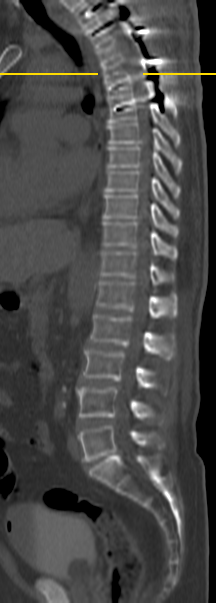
The yellow line on this side view shows where the following axial slice lies.
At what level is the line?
Level: T4.
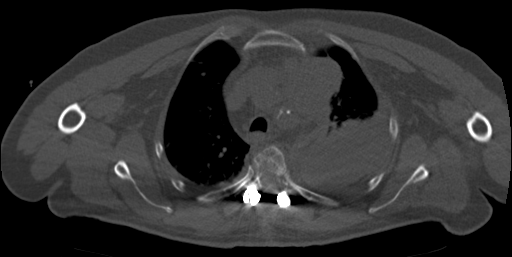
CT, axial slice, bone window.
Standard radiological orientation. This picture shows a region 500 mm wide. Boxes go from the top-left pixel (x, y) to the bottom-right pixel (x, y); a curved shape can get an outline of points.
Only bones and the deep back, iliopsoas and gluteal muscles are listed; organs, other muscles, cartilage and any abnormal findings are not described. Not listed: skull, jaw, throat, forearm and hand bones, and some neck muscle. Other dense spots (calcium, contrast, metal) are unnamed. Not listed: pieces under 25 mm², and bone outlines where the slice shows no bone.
[{"structure": "T4", "location": "(253, 146) to (286, 175)"}, {"structure": "sternum", "location": "(244, 30) to (304, 52)"}, {"structure": "left humerus", "location": "(466, 111) to (491, 142)"}, {"structure": "right humerus", "location": "(58, 102) to (86, 133)"}, {"structure": "left scapula", "location": "outline (421, 162) (427, 167) (427, 174) (423, 179) (409, 183) (392, 202) (372, 213) (369, 212) (371, 207) (388, 202)"}, {"structure": "right scapula", "location": "outline (120, 158) (126, 162) (137, 188) (155, 204) (169, 205) (172, 210) (170, 214) (148, 203) (130, 180) (116, 174) (114, 167)"}, {"structure": "left paraspinal muscles", "location": "(280, 211) to (310, 226)"}, {"structure": "right paraspinal muscles", "location": "(224, 204) to (257, 224)"}, {"structure": "right ribs", "location": "(186, 33) to (220, 64) and (155, 144) to (162, 158) and (198, 178) to (242, 201) and (172, 179) to (183, 190)"}, {"structure": "left ribs", "location": "(328, 34) to (357, 59) and (389, 117) to (397, 140) and (368, 173) to (382, 190) and (315, 194) to (336, 204)"}]